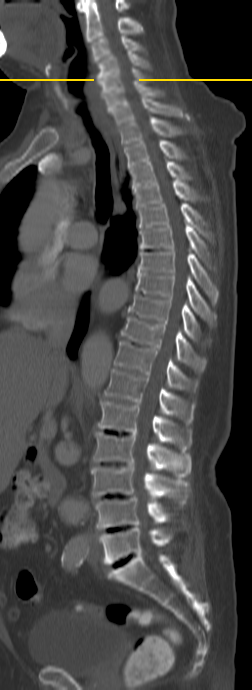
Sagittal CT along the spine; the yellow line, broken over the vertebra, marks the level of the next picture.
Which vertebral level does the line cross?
The line runs through the body of C5.
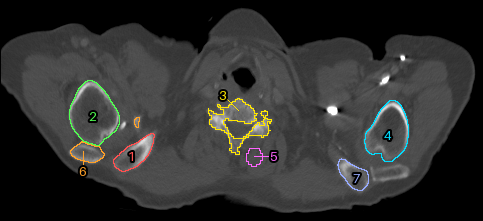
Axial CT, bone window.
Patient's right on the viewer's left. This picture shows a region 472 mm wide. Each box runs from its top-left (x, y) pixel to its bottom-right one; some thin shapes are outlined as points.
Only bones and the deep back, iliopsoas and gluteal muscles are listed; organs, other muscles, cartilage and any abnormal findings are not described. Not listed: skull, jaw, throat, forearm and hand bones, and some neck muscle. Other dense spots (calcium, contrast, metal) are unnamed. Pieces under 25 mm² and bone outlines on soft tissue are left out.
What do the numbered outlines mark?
1: right clavicle
2: right humerus
3: C5 vertebra
4: left humerus
5: left deep back muscles (part)
6: right scapula
7: left clavicle
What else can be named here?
Left scapula: (369, 161) to (408, 180)